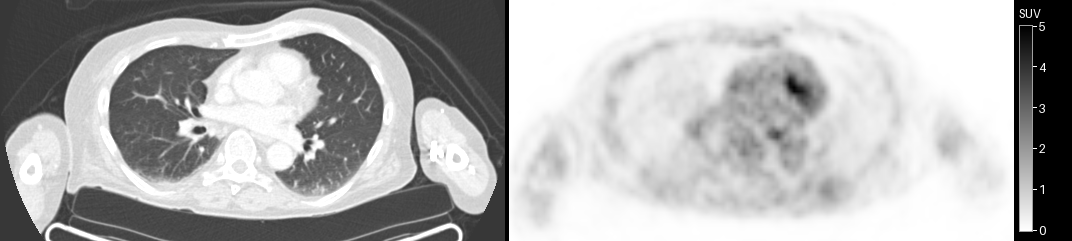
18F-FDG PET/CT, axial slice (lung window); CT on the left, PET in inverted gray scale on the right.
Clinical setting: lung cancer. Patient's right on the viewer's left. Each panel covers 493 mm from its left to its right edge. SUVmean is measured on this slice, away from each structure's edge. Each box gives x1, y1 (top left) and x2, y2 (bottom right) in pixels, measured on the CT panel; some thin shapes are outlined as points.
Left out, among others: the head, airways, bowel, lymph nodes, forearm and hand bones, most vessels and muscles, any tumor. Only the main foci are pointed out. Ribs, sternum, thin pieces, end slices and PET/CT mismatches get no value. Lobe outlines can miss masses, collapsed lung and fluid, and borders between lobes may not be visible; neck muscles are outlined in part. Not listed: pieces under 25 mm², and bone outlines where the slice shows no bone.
Chest.
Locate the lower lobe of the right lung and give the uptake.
At x1=109 y1=115 x2=220 y2=183; mean SUV 0.7.
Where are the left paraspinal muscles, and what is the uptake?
At x1=238 y1=186 x2=282 y2=206; mean SUV 1.1.
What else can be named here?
Vertebrae (parts of two levels): outline 234,132 245,132 250,136 256,150 254,169 268,179 270,191 254,181 228,177 204,185 204,176 226,163 224,145 and x1=232 y1=184 x2=239 y2=192; mean SUV 1.9
Left humerus: x1=446 y1=143 x2=468 y2=170; mean SUV 0.4
Middle lobe of the right lung: x1=109 y1=53 x2=207 y2=121; mean SUV 0.5
Right paraspinal muscles: x1=194 y1=182 x2=230 y2=203; mean SUV 0.9
Aorta: x1=232 y1=70 x2=276 y2=101 and x1=266 y1=142 x2=293 y2=169; mean SUV 1.8
Right humerus: x1=20 y1=153 x2=41 y2=183; mean SUV 0.7
Right atrium: x1=217 y1=67 x2=233 y2=92
Left atrium: x1=224 y1=102 x2=290 y2=132; mean SUV 1.7
Heart muscle: x1=294 y1=90 x2=303 y2=100; SUV up to 4.2 here
Upper lobe of the right lung: x1=146 y1=45 x2=239 y2=78; mean SUV 0.3
Left ribs: x1=329 y1=30 x2=350 y2=44 and x1=372 y1=65 x2=382 y2=83 and x1=383 y1=104 x2=391 y2=124 and x1=368 y1=141 x2=380 y2=164 and x1=309 y1=184 x2=350 y2=205
Lower lobe of the left lung: x1=275 y1=130 x2=377 y2=195; mean SUV 0.8
Upper lobe of the left lung: x1=280 y1=33 x2=382 y2=138; mean SUV 0.4
Right ribs: x1=146 y1=39 x2=174 y2=49 and x1=114 y1=58 x2=128 y2=74 and x1=98 y1=90 x2=108 y2=112 and x1=101 y1=127 x2=116 y2=154 and x1=217 y1=154 x2=223 y2=164 and x1=123 y1=167 x2=174 y2=194
Right ventricle: x1=260 y1=52 x2=302 y2=83; mean SUV 1.8
Sternum: x1=230 y1=28 x2=278 y2=46